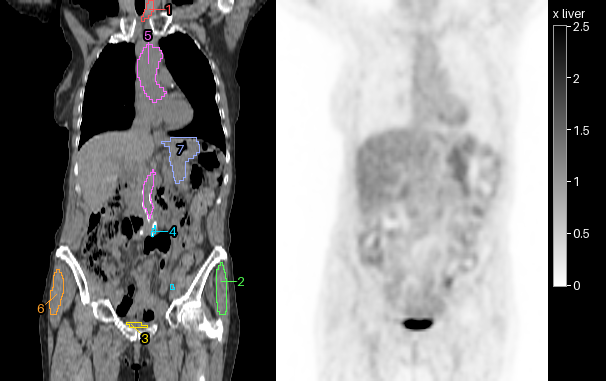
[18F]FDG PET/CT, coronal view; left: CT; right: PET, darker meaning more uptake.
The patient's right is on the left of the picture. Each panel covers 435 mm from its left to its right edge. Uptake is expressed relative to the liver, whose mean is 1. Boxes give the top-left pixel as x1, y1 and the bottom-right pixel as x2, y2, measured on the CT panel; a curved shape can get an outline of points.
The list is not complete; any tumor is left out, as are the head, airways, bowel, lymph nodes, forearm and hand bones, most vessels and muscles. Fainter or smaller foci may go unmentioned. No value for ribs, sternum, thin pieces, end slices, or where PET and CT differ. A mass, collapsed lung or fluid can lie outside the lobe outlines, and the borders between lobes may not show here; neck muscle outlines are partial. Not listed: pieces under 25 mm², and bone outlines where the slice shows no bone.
The plane lies in the middle of the trunk.
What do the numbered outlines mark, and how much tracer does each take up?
1: left thyroid lobe
2: left gluteus medius, mean uptake 0.2 times the liver's
3: urinary bladder
4: left iliac or femoral artery
5: aorta, mean uptake 0.7 times the liver's
6: right gluteus medius, mean uptake 0.3 times the liver's
7: stomach, mean uptake 1.1 times the liver's
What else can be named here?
Liver: x1=79 y1=131 x2=153 y2=211; here 1.0 times the whole liver's mean
Left lower lobe: x1=169 y1=106 x2=225 y2=152; mean uptake 0.2 times the liver's
Right lower lobe: x1=79 y1=116 x2=131 y2=146; mean uptake 0.2 times the liver's
Right middle lobe: x1=83 y1=87 x2=134 y2=118; mean uptake 0.3 times the liver's
Left upper lobe: x1=159 y1=31 x2=215 y2=111; mean uptake 0.2 times the liver's
Right upper lobe: x1=84 y1=41 x2=134 y2=93; mean uptake 0.2 times the liver's
Pancreas: x1=163 y1=169 x2=172 y2=180
Right thyroid lobe: x1=128 y1=0 x2=140 y2=18
Myocardium: outline 170,94 183,94 193,109 193,118 189,124 186,124 185,127 176,127 175,130 172,130 171,127 165,127 161,121 160,112 167,122 171,122 172,125 178,125 179,122 184,122 185,119 189,118 189,109 182,99 178,99 177,96 170,96
Right atrium: x1=134 y1=91 x2=158 y2=124; mean uptake 0.7 times the liver's
Left ventricle: x1=159 y1=97 x2=188 y2=124; mean uptake 0.7 times the liver's
Right common iliac artery: x1=136 y1=225 x2=152 y2=236
Right external iliac artery: x1=104 y1=284 x2=109 y2=286
Left external iliac or femoral vein: x1=170 y1=290 x2=174 y2=299
Right external iliac or femoral vein: x1=105 y1=287 x2=109 y2=296
Inferior vena cava: x1=130 y1=119 x2=150 y2=140; mean uptake 0.8 times the liver's
Pulmonary artery: x1=159 y1=69 x2=172 y2=86; mean uptake 0.7 times the liver's
Left gluteus minimus: x1=205 y1=272 x2=215 y2=314; mean uptake 0.2 times the liver's
Right gluteus minimus: x1=62 y1=259 x2=74 y2=308; mean uptake 0.3 times the liver's
Left iliopsoas: x1=173 y1=272 x2=196 y2=296 and x1=188 y1=334 x2=199 y2=349; mean uptake 0.4 times the liver's
Right iliopsoas: x1=83 y1=269 x2=103 y2=299 and x1=78 y1=322 x2=91 y2=339; mean uptake 0.4 times the liver's
Left ilium and acetabulum: outline 215,247 221,247 226,253 226,258 220,258 207,272 199,297 200,305 188,305 181,321 178,321 177,324 169,324 165,318 167,309 170,308 173,300 179,300 180,297 184,297 188,293 189,287 192,286 193,281 205,262 210,258; mean uptake 0.4 times the liver's
Left pubic bone: x1=138 y1=325 x2=156 y2=339; mean uptake 0.5 times the liver's
Right hip bone: outline 97,300 108,300 116,318 126,328 134,328 136,339 129,339 128,336 125,336 113,321 99,321 91,305 91,303 96,303; mean uptake 0.5 times the liver's
Right ilium and acetabulum: outline 60,247 67,247 85,278 89,297 89,302 86,302 85,305 82,302 80,290 69,262 65,258 61,258 60,255 56,255 56,250 59,250; mean uptake 0.5 times the liver's
Left clavicle: x1=150 y1=12 x2=171 y2=33; mean uptake 0.3 times the liver's
Right clavicle: x1=120 y1=19 x2=134 y2=36; mean uptake 0.3 times the liver's
Left femur: x1=182 y1=306 x2=222 y2=339 and x1=200 y1=372 x2=204 y2=380; mean uptake 0.2 times the liver's
Left humerus: x1=218 y1=0 x2=233 y2=11
Right ribs: x1=108 y1=37 x2=116 y2=43 and x1=95 y1=50 x2=101 y2=55 and x1=84 y1=75 x2=87 y2=80 and x1=80 y1=91 x2=83 y2=96 and x1=79 y1=106 x2=81 y2=111 and x1=78 y1=119 x2=80 y2=127 and x1=76 y1=137 x2=79 y2=146 and x1=75 y1=162 x2=77 y2=174
Left ribs: x1=170 y1=25 x2=184 y2=33 and x1=194 y1=41 x2=200 y2=49 and x1=209 y1=62 x2=213 y2=68 and x1=214 y1=75 x2=218 y2=83 and x1=216 y1=94 x2=218 y2=102 and x1=219 y1=109 x2=223 y2=118 and x1=224 y1=128 x2=226 y2=136 and x1=227 y1=153 x2=229 y2=161 and x1=224 y1=175 x2=227 y2=183
On PET there is increased uptake at x1=127 y1=319 x2=155 y2=327, in or next to the urinary bladder (peak over 2.5 x liver, where the scale ends).